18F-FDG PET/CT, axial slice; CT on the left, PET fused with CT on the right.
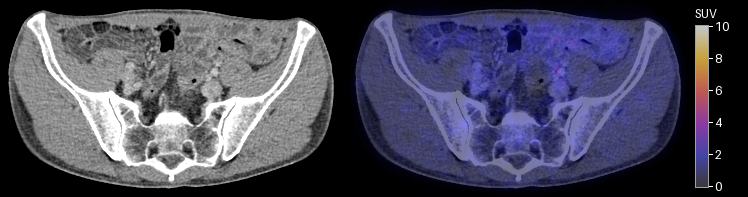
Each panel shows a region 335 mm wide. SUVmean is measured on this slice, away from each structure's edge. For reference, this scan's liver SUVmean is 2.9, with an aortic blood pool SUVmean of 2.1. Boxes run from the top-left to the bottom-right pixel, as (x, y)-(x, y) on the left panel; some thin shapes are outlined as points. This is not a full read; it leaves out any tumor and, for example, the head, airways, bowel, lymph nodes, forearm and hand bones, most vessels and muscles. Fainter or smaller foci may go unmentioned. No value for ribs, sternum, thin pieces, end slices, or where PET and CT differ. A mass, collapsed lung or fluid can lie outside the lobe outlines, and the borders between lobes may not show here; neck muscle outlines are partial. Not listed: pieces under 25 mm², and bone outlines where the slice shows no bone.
Pelvis.
Left iliac artery: (210, 69)-(217, 76). Right iliac artery at (126, 63)-(134, 71). Left iliac vein (204, 81)-(222, 96): SUVmean about 1.9, below the liver. Right iliac vein: (121, 72)-(134, 85). Left deep back muscles: (184, 169)-(202, 177). Right deep back muscles (133, 166)-(162, 179): SUVmean about 0.8. Left gluteus maximus, outline (301, 130) (306, 132) (305, 142) (291, 153) (239, 173) (224, 173) (227, 166) (243, 155) (279, 143), SUVmean about 0.9. The right gluteus maximus is at outline (36, 121) (60, 137) (83, 144) (116, 161) (123, 169) (122, 176) (80, 165) (55, 153) (36, 132), SUVmean about 0.8. Left gluteus medius, outline (315, 50) (325, 61) (326, 76) (322, 94) (311, 116) (250, 146) (247, 143) (250, 135) (303, 79) (310, 53), SUVmean about 1.1. The right gluteus medius is at (15, 55)-(91, 140), SUVmean about 0.8. Left gluteus minimus at (275, 61)-(306, 103). The right gluteus minimus is at outline (32, 38) (37, 44) (46, 71) (68, 93) (69, 99) (50, 88) (33, 68) (30, 59), SUVmean about 0.8. Left iliopsoas (220, 38)-(293, 95): SUVmean about 1.0. Right iliopsoas (53, 41)-(123, 89): SUVmean about 0.9. The left ilium is at outline (298, 21) (308, 23) (314, 32) (303, 47) (293, 79) (263, 110) (239, 151) (229, 159) (223, 159) (221, 137) (224, 121) (232, 111) (233, 98) (259, 97) (277, 82) (294, 51), SUVmean about 1.2. Right ilium outline (36, 13) (45, 15) (45, 29) (60, 68) (84, 89) (111, 95) (109, 106) (120, 126) (117, 159) (109, 156) (101, 146) (78, 100) (47, 68) (40, 41) (27, 25): SUVmean about 1.2. Sacrum (110, 97)-(231, 180): SUVmean about 1.2.